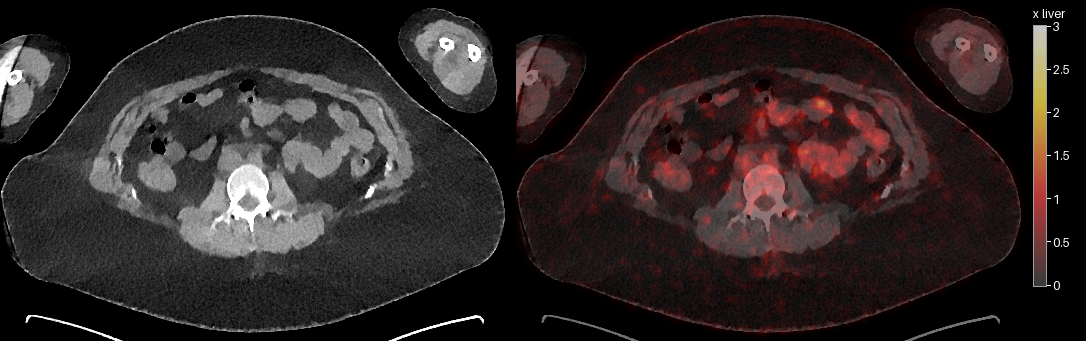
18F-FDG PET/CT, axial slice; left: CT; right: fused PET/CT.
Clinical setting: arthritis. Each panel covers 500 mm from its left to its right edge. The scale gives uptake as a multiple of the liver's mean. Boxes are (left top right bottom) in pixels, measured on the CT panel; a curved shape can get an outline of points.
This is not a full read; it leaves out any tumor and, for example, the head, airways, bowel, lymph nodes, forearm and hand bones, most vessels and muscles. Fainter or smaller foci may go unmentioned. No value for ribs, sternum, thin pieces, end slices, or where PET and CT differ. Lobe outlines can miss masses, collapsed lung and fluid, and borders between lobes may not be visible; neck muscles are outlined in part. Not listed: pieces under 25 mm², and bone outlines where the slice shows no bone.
Abdomen.
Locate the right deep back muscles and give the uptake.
At (186 223 250 255); mean uptake 0.2 times the liver's.
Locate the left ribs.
At (386 162 391 170) and (366 185 374 198).
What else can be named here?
Left psoas: (268 171 294 204); mean uptake 0.2 times the liver's
Aorta: (247 149 261 163)
Right rib: (117 159 120 170)
Vertebra: outline 241,165 252,165 261,170 268,179 269,187 264,196 266,203 281,212 273,218 271,212 265,211 264,215 258,214 252,219 254,244 248,221 232,214 226,220 221,218 232,204 227,194 227,179; mean uptake 0.7 times the liver's
Inferior vena cava: (219 152 241 169); mean uptake 0.8 times the liver's
Right psoas: (204 179 225 212); mean uptake 0.2 times the liver's
Left deep back muscles: (257 214 320 252); mean uptake 0.2 times the liver's